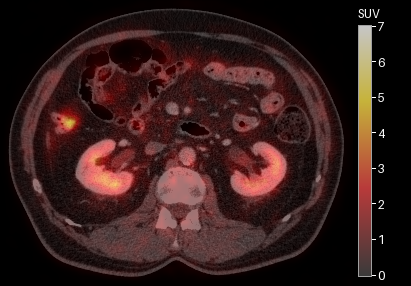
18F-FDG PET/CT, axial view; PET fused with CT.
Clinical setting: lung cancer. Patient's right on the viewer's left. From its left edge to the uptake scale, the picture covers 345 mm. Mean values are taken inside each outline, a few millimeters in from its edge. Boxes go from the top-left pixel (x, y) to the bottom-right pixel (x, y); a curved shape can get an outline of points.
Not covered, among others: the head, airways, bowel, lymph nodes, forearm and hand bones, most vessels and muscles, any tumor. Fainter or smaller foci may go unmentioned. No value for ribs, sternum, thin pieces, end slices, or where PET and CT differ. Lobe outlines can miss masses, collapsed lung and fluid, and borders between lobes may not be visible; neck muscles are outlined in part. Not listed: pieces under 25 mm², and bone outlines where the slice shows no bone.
Abdominal level.
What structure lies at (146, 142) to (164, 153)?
Inferior vena cava.
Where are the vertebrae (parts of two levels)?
At (157, 166) to (204, 204) and (155, 206) to (170, 227) and (188, 209) to (199, 228) and (165, 217) to (174, 227) and (182, 219) to (191, 228).
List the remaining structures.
Left psoas: (206, 177) to (216, 210)
Right kidney: (75, 139) to (133, 195); SUVmean about 2.6
Right deep back muscles: (94, 223) to (170, 258); SUVmean about 0.6
Right psoas: (143, 185) to (153, 210)
Left deep back muscles: (186, 223) to (259, 259); SUVmean about 0.6
Left kidney: (231, 142) to (285, 195); SUVmean about 2.5
Right ribs: (34, 179) to (40, 191) and (66, 219) to (80, 225)
Aorta: (178, 146) to (194, 164); SUVmean about 1.5
Further areas of uptake in the abdomen or pelvis: (66, 120) to (73, 126); peak SUV 5.0 in this picture.